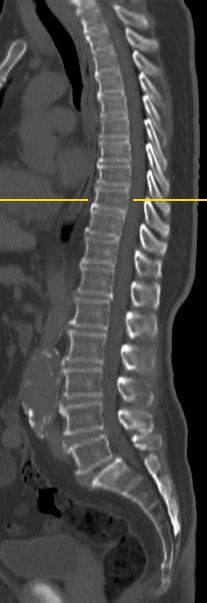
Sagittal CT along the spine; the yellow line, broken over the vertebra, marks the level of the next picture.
The line crosses the T9 vertebral body.
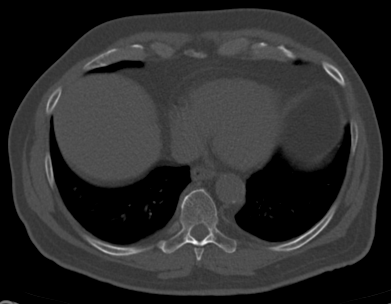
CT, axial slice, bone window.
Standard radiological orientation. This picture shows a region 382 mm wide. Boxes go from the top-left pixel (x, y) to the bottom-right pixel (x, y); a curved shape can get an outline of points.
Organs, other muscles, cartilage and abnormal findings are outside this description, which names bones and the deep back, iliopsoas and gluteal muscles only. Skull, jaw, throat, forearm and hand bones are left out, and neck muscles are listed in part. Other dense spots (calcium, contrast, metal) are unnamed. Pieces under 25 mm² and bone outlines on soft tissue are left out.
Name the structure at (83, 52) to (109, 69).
Right 6th rib.
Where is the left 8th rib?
At (350, 122) to (357, 155).
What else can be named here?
Right deep back muscles: (143, 247) to (192, 271)
Right 9th rib: outline (86, 236) (107, 246) (152, 246) (152, 248) (134, 254) (109, 254) (92, 245) and (170, 223) to (179, 232) and (157, 240) to (164, 247)
Right 7th rib: (46, 89) to (60, 115)
Part of T8: (195, 247) to (203, 258)
T9 vertebra: (163, 189) to (236, 252)
Right 8th rib: (46, 155) to (52, 189)
Left 7th rib: (323, 62) to (345, 86)
Left deep back muscles: (203, 247) to (262, 272)
Left 9th rib: outline (334, 205) (336, 206) (333, 214) (325, 226) (303, 245) (288, 251) (269, 249) (305, 235) (326, 217)